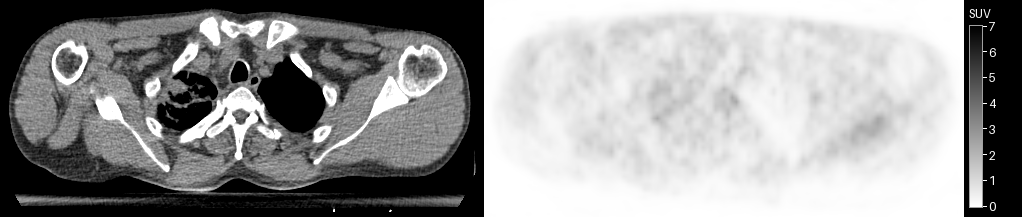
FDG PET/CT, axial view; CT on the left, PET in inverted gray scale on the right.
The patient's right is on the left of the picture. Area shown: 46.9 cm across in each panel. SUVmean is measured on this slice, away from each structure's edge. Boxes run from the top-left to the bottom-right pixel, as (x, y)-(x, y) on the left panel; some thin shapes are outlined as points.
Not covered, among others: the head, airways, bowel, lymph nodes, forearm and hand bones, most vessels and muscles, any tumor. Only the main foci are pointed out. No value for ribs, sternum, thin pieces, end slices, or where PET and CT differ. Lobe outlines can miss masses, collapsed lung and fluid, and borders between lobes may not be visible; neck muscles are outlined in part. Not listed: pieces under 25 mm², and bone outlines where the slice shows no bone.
Chest.
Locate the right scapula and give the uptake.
Outline (92, 86) (101, 96) (113, 98) (124, 121) (167, 166) (166, 170) (153, 162) (126, 125) (101, 115); SUVmean about 0.6.
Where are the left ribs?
At (292, 55)-(311, 77) and (322, 86)-(335, 105) and (258, 104)-(267, 121) and (313, 127)-(329, 141) and (274, 129)-(280, 137).
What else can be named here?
Right upper lobe: (159, 114)-(166, 126)
Right ribs: (173, 41)-(198, 72) and (147, 79)-(160, 95) and outline (218, 102) (223, 106) (221, 116) (200, 137) (182, 141) (180, 136) (211, 114) (217, 108) and (147, 118)-(161, 137)
Sternum: (219, 20)-(264, 36)
Right clavicle: (199, 17)-(220, 44)
Left humerus: (396, 45)-(446, 96); SUVmean about 0.4
Left deep back muscles: (245, 130)-(275, 158); SUVmean about 0.5
Left upper lobe: (258, 59)-(323, 131); SUVmean about 0.4
Right humerus: (52, 40)-(87, 84); SUVmean about 0.6
Vertebrae (parts of two levels): (224, 87)-(258, 111) and (207, 113)-(234, 135) and (247, 115)-(257, 121) and (233, 122)-(249, 158) and (259, 126)-(274, 137); SUVmean about 1.6
Left clavicle: (267, 21)-(298, 47); SUVmean about 0.7
Left scapula: outline (390, 76) (407, 95) (407, 101) (372, 117) (354, 137) (315, 163) (326, 148) (347, 138) (364, 124); SUVmean about 1.0
Right deep back muscles: (202, 130)-(234, 158); SUVmean about 0.9